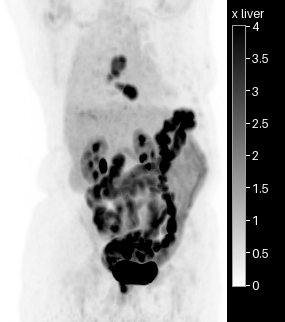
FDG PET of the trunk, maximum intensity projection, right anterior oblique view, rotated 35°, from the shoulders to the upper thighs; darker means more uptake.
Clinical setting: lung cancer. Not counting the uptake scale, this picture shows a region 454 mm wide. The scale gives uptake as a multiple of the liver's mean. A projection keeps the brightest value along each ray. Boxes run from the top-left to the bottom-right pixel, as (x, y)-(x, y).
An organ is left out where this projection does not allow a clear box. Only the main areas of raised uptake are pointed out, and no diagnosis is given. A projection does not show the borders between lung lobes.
Visible uptake, head to foot:
Left kidney: (129, 124)-(166, 177); peak above the display maximum of 4 x liver
Right kidney: (77, 129)-(113, 187); peak above the display maximum of 4 x liver
Bladder: (108, 240)-(167, 290); peak above the display maximum of 4 x liver
A focus of increased uptake lies in the chest, right of the midline, at (113, 81)-(139, 100); peak above the display maximum of 4 x liver. A focus of increased uptake lies in the chest, near the midline, at (110, 54)-(127, 79); up to 3.7 x liver. A focus of increased uptake lies in the right lung field, in or next to the middle lobe of the right lung, at (105, 71)-(114, 84); up to 2.8 x liver.
Further areas of uptake project over the abdomen or pelvis at (99, 109)-(196, 272), (117, 282)-(129, 295) and (197, 166)-(206, 180); highest among them: peak above the display maximum of 4 x liver.